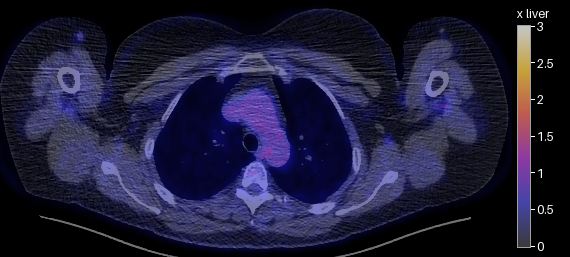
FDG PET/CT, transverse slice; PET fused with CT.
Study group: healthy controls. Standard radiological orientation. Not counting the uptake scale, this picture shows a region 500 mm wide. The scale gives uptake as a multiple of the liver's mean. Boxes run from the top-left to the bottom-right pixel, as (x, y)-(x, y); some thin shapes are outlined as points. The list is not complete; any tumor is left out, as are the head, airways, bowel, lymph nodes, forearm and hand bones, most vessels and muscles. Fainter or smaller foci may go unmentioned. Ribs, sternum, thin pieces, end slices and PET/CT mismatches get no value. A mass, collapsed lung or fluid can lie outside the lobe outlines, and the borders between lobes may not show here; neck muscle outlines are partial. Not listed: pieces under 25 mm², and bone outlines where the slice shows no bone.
Thoracic level.
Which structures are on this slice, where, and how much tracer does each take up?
Anatomy and uptake:
Left lower lobe: (288, 192)-(323, 202)
Left upper lobe: (270, 82)-(350, 196); mean uptake 0.3 times the liver's
Right upper lobe: (155, 80)-(254, 198); mean uptake 0.3 times the liver's
Aorta: (244, 94)-(289, 164); mean uptake 0.8 times the liver's
Left deep back muscles: (257, 203)-(291, 223); mean uptake 0.4 times the liver's
Right deep back muscles: (214, 200)-(248, 222); mean uptake 0.4 times the liver's
Left humerus: (425, 70)-(448, 96); mean uptake 0.3 times the liver's
Right humerus: (57, 66)-(80, 92); mean uptake 0.3 times the liver's
Left scapula: outline (390, 170) (397, 173) (396, 178) (392, 182) (383, 184) (369, 201) (341, 214) (336, 212) (339, 209) (345, 209) (365, 201)
Right scapula: outline (105, 161) (114, 165) (122, 183) (132, 194) (145, 204) (156, 207) (159, 211) (156, 212) (136, 201) (123, 188) (115, 175) (106, 174) (101, 167)
Sternum: (227, 54)-(274, 72)
Vertebra: outline (255, 161) (267, 172) (268, 193) (279, 195) (282, 200) (278, 202) (274, 197) (263, 200) (252, 211) (235, 194) (243, 191) (256, 197) (263, 193) (257, 182) (243, 187) (246, 166); mean uptake 0.6 times the liver's
Right ribs: (161, 95)-(179, 120) and (146, 140)-(153, 157) and (155, 184)-(177, 203)
Left ribs: (317, 83)-(344, 119) and (352, 151)-(359, 173) and (308, 203)-(333, 213)